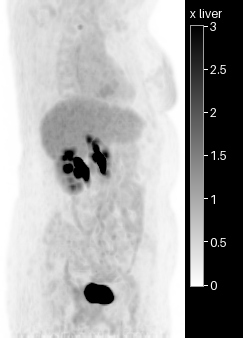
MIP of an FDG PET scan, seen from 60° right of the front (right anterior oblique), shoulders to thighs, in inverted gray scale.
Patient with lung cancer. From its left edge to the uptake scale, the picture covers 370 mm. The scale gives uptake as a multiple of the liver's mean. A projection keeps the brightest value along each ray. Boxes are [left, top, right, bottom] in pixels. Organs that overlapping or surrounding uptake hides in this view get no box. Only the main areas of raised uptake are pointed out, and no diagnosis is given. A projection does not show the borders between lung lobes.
Organs that stand out:
- Heart: [74, 62, 138, 108]; peak uptake 1.2 times the liver's mean
- Liver: [38, 95, 147, 170]; projected value about 1.1 x the liver's mean
- Left kidney: [80, 124, 116, 180]; peak above 3 times the liver's mean, the top of the scale
- Right kidney: [51, 142, 91, 195]; peak above 3 times the liver's mean, the top of the scale
- Urinary bladder: [81, 282, 117, 305]; peak above 3 times the liver's mean, the top of the scale